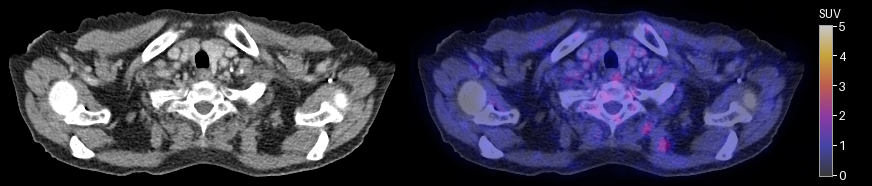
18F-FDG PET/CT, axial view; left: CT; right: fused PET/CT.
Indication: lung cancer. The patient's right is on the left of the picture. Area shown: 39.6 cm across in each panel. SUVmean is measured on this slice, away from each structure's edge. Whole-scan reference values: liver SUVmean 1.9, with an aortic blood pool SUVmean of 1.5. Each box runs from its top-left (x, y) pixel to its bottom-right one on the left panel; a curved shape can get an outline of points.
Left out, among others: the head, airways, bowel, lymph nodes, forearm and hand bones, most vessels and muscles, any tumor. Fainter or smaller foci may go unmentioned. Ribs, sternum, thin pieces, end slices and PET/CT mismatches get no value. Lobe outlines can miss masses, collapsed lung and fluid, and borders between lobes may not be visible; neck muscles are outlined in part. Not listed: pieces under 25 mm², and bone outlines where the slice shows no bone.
Level of the thoracic inlet.
Left thyroid lobe (203, 41) to (223, 72): SUVmean about 0.9, below the liver. Right thyroid lobe at (183, 43) to (202, 57). Left deep back muscles, (209, 122) to (235, 147), SUVmean about 0.8. The right deep back muscles are at (166, 117) to (196, 144), SUVmean about 0.9. Left clavicle, (224, 24) to (258, 56), SUVmean about 0.9. The right clavicle is at (141, 31) to (177, 62), SUVmean about 0.8. Left humerus at (329, 89) to (348, 112). Right humerus, (48, 80) to (79, 117), SUVmean about 0.3. Left scapula outline (327, 100) (344, 116) (325, 126) (327, 146) (319, 158) (310, 159) (307, 156) (318, 134) (313, 127) (298, 123) (296, 114) (315, 112): SUVmean about 0.7. The right scapula is at (62, 103) to (109, 126) and (70, 136) to (92, 157), SUVmean about 0.7. Vertebrae (parts of two levels) (192, 82) to (214, 89) and outline (190, 91) (198, 96) (209, 96) (217, 91) (237, 112) (224, 113) (207, 124) (203, 132) (196, 121) (182, 113) (166, 112) (169, 103) (175, 100) (183, 102): SUVmean about 1.4. Right rib: (151, 91) to (184, 107). Left rib at (223, 84) to (264, 104).